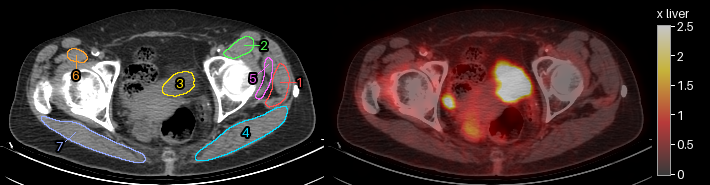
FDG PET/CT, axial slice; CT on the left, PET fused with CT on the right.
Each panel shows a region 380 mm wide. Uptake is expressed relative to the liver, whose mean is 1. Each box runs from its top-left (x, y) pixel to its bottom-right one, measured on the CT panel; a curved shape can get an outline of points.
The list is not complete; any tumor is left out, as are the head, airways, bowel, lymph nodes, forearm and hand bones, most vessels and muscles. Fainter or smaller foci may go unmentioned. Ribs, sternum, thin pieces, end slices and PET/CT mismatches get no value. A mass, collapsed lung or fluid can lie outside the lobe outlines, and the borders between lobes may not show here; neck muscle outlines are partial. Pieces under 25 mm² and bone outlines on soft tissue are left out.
Pelvis.
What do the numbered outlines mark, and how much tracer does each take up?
1: left gluteus medius, mean uptake 0.2 times the liver's
2: left iliopsoas, mean uptake 0.2 times the liver's
3: urinary bladder, peak above 2.5 times the liver's mean, the top of the scale
4: left gluteus maximus, mean uptake 0.2 times the liver's
5: left gluteus minimus
6: right iliopsoas, mean uptake 0.3 times the liver's
7: right gluteus maximus, mean uptake 0.3 times the liver's
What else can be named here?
Left external iliac or femoral artery: (217, 45) to (223, 51)
Right external iliac or femoral artery: (91, 48) to (98, 55)
Left external iliac or femoral vein: (210, 48) to (216, 55)
Right external iliac or femoral vein: (98, 52) to (104, 58)
Left hip bone around the acetabulum: (205, 56) to (253, 121); mean uptake 0.3 times the liver's
Right hip bone around the acetabulum: (74, 61) to (118, 130); mean uptake 0.5 times the liver's
Left femur: (223, 65) to (254, 93); mean uptake 0.1 times the liver's
Right femur: (59, 68) to (103, 111) and (34, 82) to (52, 113); mean uptake 0.3 times the liver's
Further areas of uptake in the abdomen or pelvis: (115, 97) to (124, 107); peak above 2.5 times the liver's mean, the top of the scale.